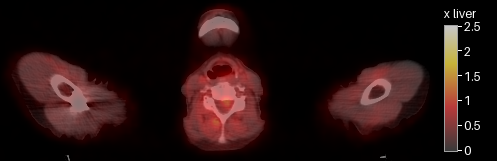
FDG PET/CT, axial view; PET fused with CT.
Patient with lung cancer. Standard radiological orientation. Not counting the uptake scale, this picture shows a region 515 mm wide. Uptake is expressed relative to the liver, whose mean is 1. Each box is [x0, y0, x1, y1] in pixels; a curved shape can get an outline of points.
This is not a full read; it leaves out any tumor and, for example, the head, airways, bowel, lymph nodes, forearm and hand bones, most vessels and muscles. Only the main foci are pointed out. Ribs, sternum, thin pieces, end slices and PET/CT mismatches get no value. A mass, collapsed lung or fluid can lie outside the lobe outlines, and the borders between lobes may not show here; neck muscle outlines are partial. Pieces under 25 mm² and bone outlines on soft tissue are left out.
Level of the middle cervical spine.
Anatomy and uptake:
- Left paraspinal muscles (part): [227, 120, 242, 136]
- Right paraspinal muscles (part): [200, 119, 215, 134]
- Left humerus: [362, 77, 392, 103]; about 0.3 x liver
- Right humerus: [49, 74, 86, 109]; about 0.4 x liver
- Cervical vertebrae (parts of three levels): [201, 82, 234, 98] and [236, 85, 243, 90] and outline 232,95 236,98 244,96 244,105 242,109 231,113 223,123 203,104 203,98 207,96 223,115 231,109 235,99 218,99 214,96 225,99 and [219, 135, 224, 142]